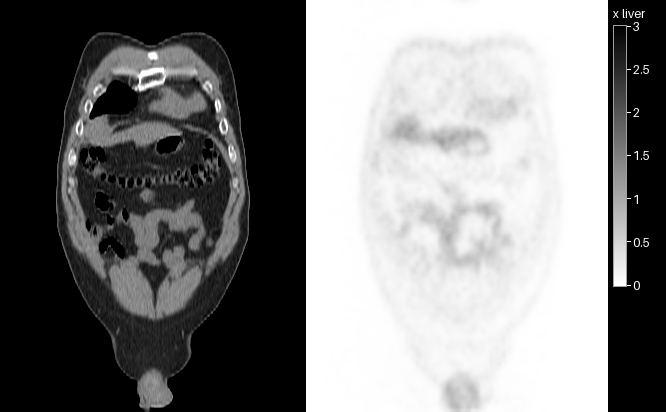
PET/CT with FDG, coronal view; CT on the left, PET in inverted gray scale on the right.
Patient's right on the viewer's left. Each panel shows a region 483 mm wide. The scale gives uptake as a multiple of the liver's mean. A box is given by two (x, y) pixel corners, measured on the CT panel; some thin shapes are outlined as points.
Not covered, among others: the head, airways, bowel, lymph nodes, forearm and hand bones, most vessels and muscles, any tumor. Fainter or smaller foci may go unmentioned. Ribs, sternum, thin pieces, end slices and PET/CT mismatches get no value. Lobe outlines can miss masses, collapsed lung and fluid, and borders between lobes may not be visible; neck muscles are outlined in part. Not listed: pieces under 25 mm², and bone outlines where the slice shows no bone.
The plane lies in the front part of the trunk.
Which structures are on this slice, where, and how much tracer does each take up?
Gallbladder: (83, 140)-(87, 143). The liver is at (84, 115)-(180, 146), here 0.8 times the whole liver's mean. Middle lobe of the right lung (91, 81)-(136, 114): about 0.2 x liver. Stomach with its contents (154, 134)-(184, 155): about 0.4 x liver. The heart muscle is at (192, 97)-(204, 108). Right ventricle, (154, 91)-(193, 118), about 0.5 x liver. Sternum at (139, 69)-(165, 90) and (150, 53)-(155, 58). The right rib is at (76, 122)-(79, 130). The left ribs are at (206, 84)-(211, 90) and (215, 100)-(220, 111) and (219, 119)-(227, 133) and (230, 147)-(234, 155).